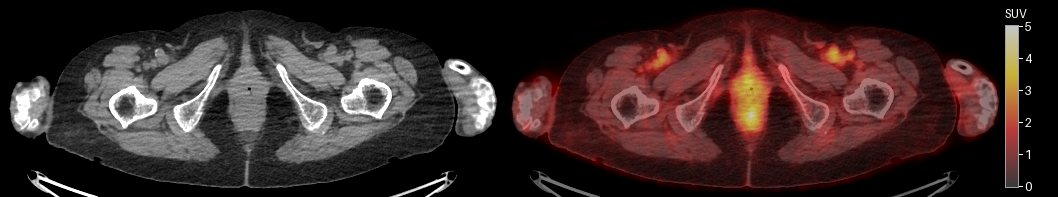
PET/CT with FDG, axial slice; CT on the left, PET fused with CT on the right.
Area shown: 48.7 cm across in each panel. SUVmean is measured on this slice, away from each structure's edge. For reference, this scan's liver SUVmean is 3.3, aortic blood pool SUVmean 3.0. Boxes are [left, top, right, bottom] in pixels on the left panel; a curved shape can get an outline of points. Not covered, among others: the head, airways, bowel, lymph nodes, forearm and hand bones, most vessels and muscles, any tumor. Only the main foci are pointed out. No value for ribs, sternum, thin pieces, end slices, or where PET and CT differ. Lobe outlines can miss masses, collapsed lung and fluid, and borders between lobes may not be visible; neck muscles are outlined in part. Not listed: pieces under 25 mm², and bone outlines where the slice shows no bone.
Pelvic level.
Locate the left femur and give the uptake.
At [341, 78, 391, 117]; SUVmean about 0.6.
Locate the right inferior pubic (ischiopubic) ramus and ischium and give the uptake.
Outline 218,65 219,72 203,101 197,122 184,131 174,116 174,107 197,96; SUVmean about 0.8.
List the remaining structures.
Left gluteus maximus: [279, 124, 382, 163]; SUVmean about 0.9
Left inferior pubic (ischiopubic) ramus and ischium: outline 276,64 284,68 290,82 301,94 325,106 326,116 316,130 308,129 303,123 299,107 281,79; SUVmean about 0.9
Right femur: [109, 86, 156, 126]; SUVmean about 0.7
Right gluteus maximus: [114, 132, 215, 160]; SUVmean about 0.9